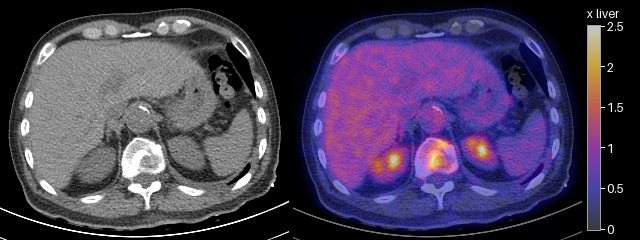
FDG PET/CT, axial view; left: CT; right: fused PET/CT.
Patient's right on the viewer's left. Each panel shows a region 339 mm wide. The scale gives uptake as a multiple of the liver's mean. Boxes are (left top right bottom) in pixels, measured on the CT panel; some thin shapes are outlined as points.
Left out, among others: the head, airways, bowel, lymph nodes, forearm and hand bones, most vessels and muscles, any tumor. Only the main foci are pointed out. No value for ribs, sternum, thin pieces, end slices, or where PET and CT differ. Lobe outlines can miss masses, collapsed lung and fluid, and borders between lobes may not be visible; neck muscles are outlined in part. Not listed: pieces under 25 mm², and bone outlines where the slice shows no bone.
Lower chest and upper abdomen.
| Structure | Location | Uptake |
|---|---|---|
| left adrenal gland | (168 120 170 130) | - |
| right adrenal gland | (105 128 110 140) | - |
| left kidney | (168 137 202 168) | mean uptake 1.5 times the liver's |
| right kidney | (78 147 114 181) | mean uptake 1.6 times the liver's |
| liver | (31 40 200 187) | mean uptake on this slice 1.0 times the whole liver's mean |
| left upper lobe | (227 44 250 75) | - |
| spleen | (205 109 252 174) | mean uptake 0.7 times the liver's |
| stomach | (166 68 217 130) | mean uptake 0.7 times the liver's |
| aorta | (125 106 151 132) | mean uptake 0.9 times the liver's |
| inferior vena cava | (106 108 122 127) | - |
| left deep back muscles | (152 190 204 212) | mean uptake 0.4 times the liver's |
| right deep back muscles | (92 192 141 214) | mean uptake 0.4 times the liver's |
| sternum | (135 33 143 35) | - |
| vertebrae (parts of two levels) | (122 138 160 177) and (138 165 162 173) and outline 153,184 159,184 159,188 149,195 148,208 146,208 144,197 132,189 137,186 146,189 and (128 184 135 189) | - |
| right ribs | (37 47 51 63) and (26 92 31 107) and (21 120 27 135) and (25 150 32 167) and (40 181 54 193) and (82 196 101 202) | - |
| left ribs | (234 39 249 57) and (255 81 261 97) and (259 109 264 122) and (260 140 265 156) and (233 174 249 189) and (179 186 203 195) | - |
On PET there is increased uptake at (185 145 192 155), in or next to the left kidney (peak above 2.5 times the liver's mean, the top of the scale). On PET there is increased uptake at (97 155 104 166), in or next to the right kidney (peak above 2.5 times the liver's mean, the top of the scale).
There is a focus of increased uptake in the lower chest or upper abdomen, near the midline, next to the spine (peak uptake 2.2 times the liver's mean), at (139 157 145 166). At the edge of a vertebra, degenerative change or muscle can take up FDG; infection, inflammation or a tumor can look the same.